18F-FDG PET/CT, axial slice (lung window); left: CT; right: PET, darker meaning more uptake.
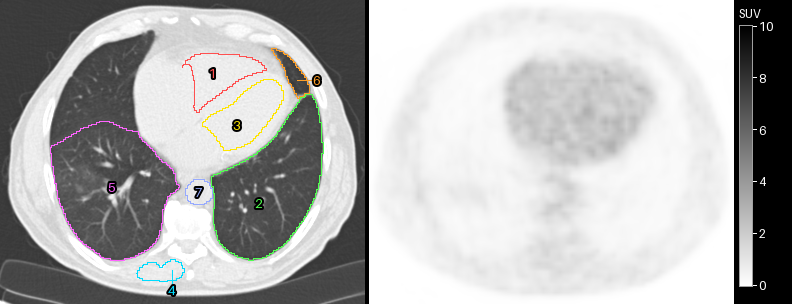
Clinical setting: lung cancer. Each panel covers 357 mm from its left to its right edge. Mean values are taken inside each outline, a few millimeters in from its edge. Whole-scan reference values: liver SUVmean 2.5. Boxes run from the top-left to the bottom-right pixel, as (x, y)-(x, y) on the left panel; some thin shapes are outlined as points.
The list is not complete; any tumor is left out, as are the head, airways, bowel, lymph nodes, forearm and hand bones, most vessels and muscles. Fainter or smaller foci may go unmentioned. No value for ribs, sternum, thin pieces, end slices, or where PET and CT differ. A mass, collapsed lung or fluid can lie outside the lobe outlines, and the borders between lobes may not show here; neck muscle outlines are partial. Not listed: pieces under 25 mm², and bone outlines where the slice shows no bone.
Thoracic level.
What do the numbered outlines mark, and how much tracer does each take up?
1: right ventricle, SUVmean 1.8, below the liver
2: left lower lobe, SUVmean 0.3, well below the liver
3: left ventricle, SUVmean 2.2, similar to the liver
4: right deep back muscles, SUVmean 0.9
5: right lower lobe, SUVmean 0.4, well below the liver
6: left upper lobe
7: aorta, SUVmean 1.6, below the liver
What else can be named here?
Right middle lobe: (50, 31)-(156, 146); SUVmean 0.2, well below the liver
Myocardium: outline (263, 71) (279, 74) (289, 85) (290, 101) (286, 115) (267, 143) (256, 152) (242, 158) (228, 158) (225, 151) (250, 144) (273, 118) (284, 100) (282, 85) (276, 79) (263, 78) (243, 90) (232, 103) (210, 113) (202, 121) (200, 110) (239, 80); SUVmean 1.9, below the liver
Left atrium: (170, 127)-(224, 166); SUVmean 2.1, below the liver
Right atrium: (134, 57)-(196, 141); SUVmean 2.1, below the liver
Left deep back muscles: (194, 259)-(241, 281); SUVmean 1.0
Vertebrae (parts of three levels): (165, 201)-(209, 226) and (168, 227)-(195, 238) and (171, 245)-(179, 250) and (196, 245)-(204, 250) and (168, 248)-(206, 263) and (188, 270)-(192, 278)
Right ribs: (43, 101)-(53, 135) and (45, 167)-(55, 203) and (152, 234)-(169, 253) and outline (70, 237) (85, 250) (95, 254) (103, 264) (118, 269) (102, 269) (91, 263) (76, 249)
Left ribs: (314, 82)-(326, 109) and (324, 139)-(329, 170) and outline (316, 207) (318, 210) (315, 218) (295, 246) (272, 263) (268, 263) (290, 246) (294, 234) and (205, 234)-(233, 261)